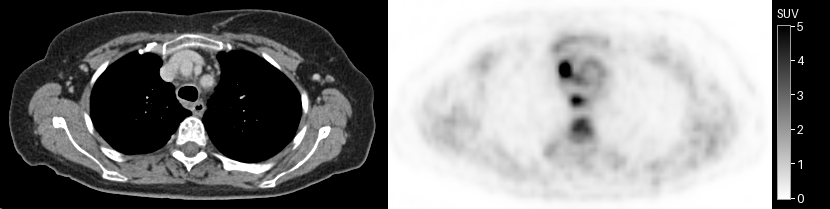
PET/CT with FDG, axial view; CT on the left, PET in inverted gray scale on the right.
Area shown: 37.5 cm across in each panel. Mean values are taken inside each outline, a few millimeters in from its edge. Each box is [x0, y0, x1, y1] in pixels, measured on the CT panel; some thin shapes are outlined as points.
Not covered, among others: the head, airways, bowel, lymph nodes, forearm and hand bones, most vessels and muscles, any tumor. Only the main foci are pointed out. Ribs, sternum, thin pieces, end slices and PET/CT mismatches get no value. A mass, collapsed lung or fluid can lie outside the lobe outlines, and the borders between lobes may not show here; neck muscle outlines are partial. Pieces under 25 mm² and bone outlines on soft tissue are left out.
The slice passes through the chest.
Anatomy and uptake:
- Left upper lobe: [203, 52, 300, 162]; SUVmean 0.4
- Right upper lobe: [90, 52, 190, 153]; SUVmean 0.4
- Left deep back muscles: [192, 161, 223, 181]; SUVmean 0.9
- Right deep back muscles: [154, 158, 183, 179]; SUVmean 0.8
- Left scapula: outline 326,126 329,127 328,134 318,142 305,161 288,174 284,173 278,177 274,185 265,186 263,184 286,170 290,170 301,161 313,147 319,130
- Right scapula: outline 54,117 60,117 64,120 72,139 81,149 92,156 106,170 117,172 123,177 123,179 112,179 103,176 103,171 99,164 80,151 73,144 62,127 54,126
- Sternum: [162, 34, 221, 52]
- Vertebra: [177, 117, 205, 145] and [172, 152, 206, 168]; SUVmean 3.3
- Right ribs: [138, 45, 151, 53] and [92, 63, 106, 82] and [86, 115, 93, 133] and [103, 148, 122, 160]
- Left ribs: [263, 55, 280, 70] and [301, 94, 307, 111] and [294, 128, 305, 148] and outline 217,155 246,165 270,165 270,167 257,173 236,168 229,169 225,167
Focal uptake in the chest, near the midline, at [170, 60, 193, 82]: peak above SUV 5, the top of the scale. A focus of increased uptake lies in the chest, near the midline, next to the right upper lobe, at [182, 95, 197, 106]; peak above SUV 5, the top of the scale.